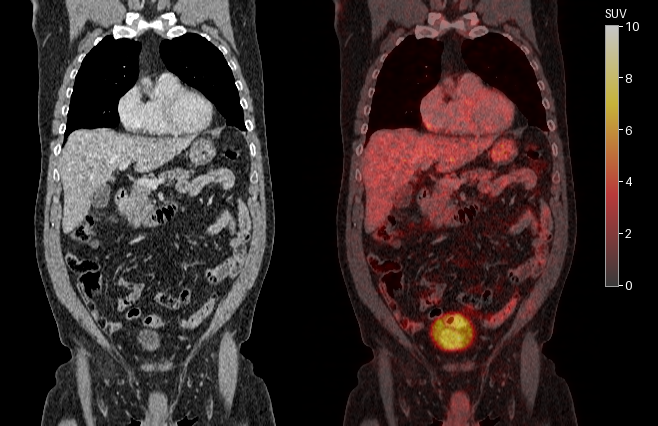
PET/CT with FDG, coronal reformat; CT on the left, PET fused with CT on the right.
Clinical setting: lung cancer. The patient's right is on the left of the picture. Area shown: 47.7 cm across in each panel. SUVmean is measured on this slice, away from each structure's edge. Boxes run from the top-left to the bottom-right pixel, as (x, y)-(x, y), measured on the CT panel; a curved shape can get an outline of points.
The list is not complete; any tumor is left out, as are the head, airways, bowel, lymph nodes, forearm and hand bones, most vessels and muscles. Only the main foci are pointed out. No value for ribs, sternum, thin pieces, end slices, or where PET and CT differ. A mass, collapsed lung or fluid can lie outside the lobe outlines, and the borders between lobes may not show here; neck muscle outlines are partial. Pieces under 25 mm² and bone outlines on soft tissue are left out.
The plane lies in the front part of the trunk.
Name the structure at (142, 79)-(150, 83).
Aorta.
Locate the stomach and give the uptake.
At (189, 139)-(215, 164); SUVmean 3.0; within 1 cm of its outline or inside it: peak SUV 4.8 in this picture.
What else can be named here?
Right ventricle: (144, 83)-(180, 134); SUVmean 2.1
Left upper lobe: (159, 34)-(244, 130); SUVmean 0.4
Urinary bladder: (138, 330)-(158, 350); peak SUV 8.1 in this picture
Left ribs: (180, 26)-(185, 33) and (201, 34)-(208, 40) and (219, 47)-(226, 53) and (228, 62)-(235, 68) and (235, 81)-(240, 89) and (239, 99)-(246, 108) and (245, 120)-(252, 130) and (250, 145)-(254, 155) and (250, 171)-(256, 179)
Right clavicle: (126, 13)-(137, 25); SUVmean 1.2
Right upper lobe: (73, 36)-(140, 91); SUVmean 0.4
Portal and splenic vein: (134, 178)-(163, 189) and (118, 163)-(128, 170); SUVmean 2.0
Right middle lobe: (64, 88)-(126, 136); SUVmean 0.4
Gallbladder: (91, 184)-(110, 207); SUVmean 1.8
Left ventricle: (175, 96)-(207, 128); SUVmean 2.0
Right ribs: (94, 38)-(100, 44) and (79, 54)-(84, 61) and (70, 69)-(76, 78) and (67, 88)-(71, 97) and (62, 107)-(67, 113) and (59, 124)-(64, 132) and (54, 145)-(59, 155) and (53, 169)-(58, 179)
Liver: (59, 129)-(193, 232); SUVmean 2.7
Pancreas: (124, 184)-(152, 222) and (158, 167)-(190, 179); SUVmean 1.9
Pulmonary artery: (158, 73)-(177, 83); SUVmean 1.7
Left clavicle: (162, 13)-(174, 25)
Sternum: (133, 19)-(147, 35) and (150, 21)-(162, 29)
Right atrium: (117, 86)-(146, 132); SUVmean 2.1
Myocardium: (161, 88)-(213, 134); SUVmean 2.5
On PET there is increased uptake at (129, 313)-(170, 350), in or next to the urinary bladder (peak SUV 8.0 in this picture).